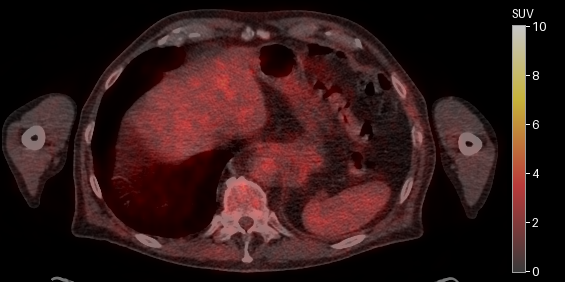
[18F]FDG PET/CT, axial slice; PET fused with CT.
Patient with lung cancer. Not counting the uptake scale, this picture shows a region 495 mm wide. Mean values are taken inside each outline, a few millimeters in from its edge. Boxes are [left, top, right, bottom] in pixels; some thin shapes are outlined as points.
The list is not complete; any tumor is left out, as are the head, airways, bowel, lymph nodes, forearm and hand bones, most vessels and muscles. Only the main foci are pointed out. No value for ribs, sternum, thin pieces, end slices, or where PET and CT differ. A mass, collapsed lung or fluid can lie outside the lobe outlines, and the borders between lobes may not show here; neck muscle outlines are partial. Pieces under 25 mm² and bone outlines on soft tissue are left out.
Level of the lung bases and upper abdomen.
[{"structure": "liver", "location": "[131, 46, 265, 137]", "uptake": "mean SUV 2.4"}, {"structure": "lower lobe of the right lung", "location": "outline 131,63 153,66 156,70 146,80 145,87 123,109 120,124 112,127 112,141 106,144 109,150 104,156 106,162 99,165 108,186 105,194 118,204 119,214 127,216 129,221 181,222 184,217 195,214 204,184 212,177 210,171 216,169 214,163 208,162 225,162 217,175 210,221 185,235 154,235 131,227 115,215 98,184 92,153 98,111 107,89 and [184, 165, 206, 171] and [201, 151, 228, 155]", "uptake": "mean SUV 0.3"}, {"structure": "middle lobe of the right lung", "location": "[132, 48, 177, 68]"}, {"structure": "spleen", "location": "[301, 182, 390, 236]", "uptake": "mean SUV 2.2"}, {"structure": "stomach with its contents", "location": "[251, 43, 328, 185]", "uptake": "mean SUV 1.6"}, {"structure": "aorta", "location": "[248, 157, 277, 184]", "uptake": "mean SUV 2.5"}, {"structure": "left paraspinal muscles", "location": "[252, 240, 317, 261]", "uptake": "mean SUV 0.8"}, {"structure": "right paraspinal muscles", "location": "[184, 240, 242, 259]", "uptake": "mean SUV 1.4"}, {"structure": "left humerus", "location": "[458, 132, 481, 155]", "uptake": "mean SUV 0.7"}, {"structure": "right humerus", "location": "[22, 125, 44, 149]", "uptake": "mean SUV 0.5"}, {"structure": "vertebrae (parts of two levels)", "location": "[214, 180, 279, 241] and [243, 243, 251, 261]", "uptake": "mean SUV 2.3"}, {"structure": "right ribs", "location": "[106, 68, 122, 88] and [86, 122, 94, 142] and [91, 174, 100, 196] and [204, 216, 223, 235] and [135, 234, 159, 247]"}, {"structure": "left ribs", "location": "[392, 72, 405, 96] and [412, 125, 420, 144] and [401, 177, 413, 201] and [269, 214, 291, 235] and [334, 234, 365, 247]"}]